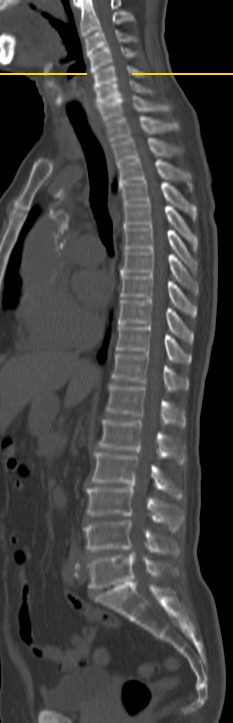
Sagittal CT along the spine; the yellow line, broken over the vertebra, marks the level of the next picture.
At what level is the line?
Level: C5.
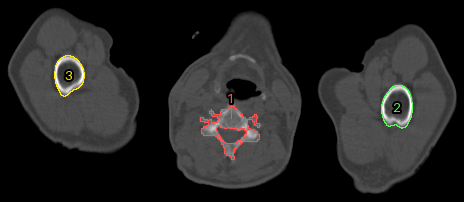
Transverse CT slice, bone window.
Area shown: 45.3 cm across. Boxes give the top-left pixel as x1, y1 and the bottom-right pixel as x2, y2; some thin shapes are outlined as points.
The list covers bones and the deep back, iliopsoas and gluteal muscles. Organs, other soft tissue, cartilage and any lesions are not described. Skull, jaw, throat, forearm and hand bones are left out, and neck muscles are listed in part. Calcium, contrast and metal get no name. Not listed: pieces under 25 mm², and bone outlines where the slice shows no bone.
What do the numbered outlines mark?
1: C5 vertebra
2: left humerus
3: right humerus
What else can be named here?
Left deep back muscles (part): x1=241 y1=153 x2=247 y2=158